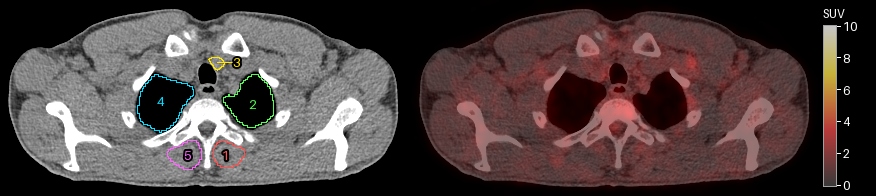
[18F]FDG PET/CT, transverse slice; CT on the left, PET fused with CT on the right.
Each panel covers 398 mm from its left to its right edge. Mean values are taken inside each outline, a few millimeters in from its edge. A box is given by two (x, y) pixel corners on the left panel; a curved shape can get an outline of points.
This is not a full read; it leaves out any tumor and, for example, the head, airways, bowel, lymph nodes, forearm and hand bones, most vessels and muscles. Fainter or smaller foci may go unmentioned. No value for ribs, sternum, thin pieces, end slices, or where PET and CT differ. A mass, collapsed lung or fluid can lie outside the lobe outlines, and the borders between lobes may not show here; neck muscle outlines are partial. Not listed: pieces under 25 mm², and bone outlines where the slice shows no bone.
Level of the thoracic inlet.
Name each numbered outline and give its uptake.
1: left paraspinal muscles, mean SUV 1.3
2: upper lobe of the left lung, mean SUV 0.6
3: left lobe of the thyroid
4: upper lobe of the right lung, mean SUV 0.7
5: right paraspinal muscles, mean SUV 0.9
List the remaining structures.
Left clavicle: (222, 33)-(249, 56); mean SUV 1.3
Right clavicle: (165, 35)-(187, 56); mean SUV 1.7
Left scapula: outline (348, 98) (359, 103) (361, 112) (342, 130) (347, 144) (346, 165) (338, 170) (334, 168) (334, 145) (328, 140) (310, 142) (339, 103); mean SUV 1.2
Right scapula: outline (56, 100) (65, 104) (80, 130) (103, 138) (112, 147) (80, 142) (75, 147) (78, 170) (64, 166) (70, 157) (64, 139) (64, 125) (46, 110) (47, 104); mean SUV 1.5
Sternum: (182, 30)-(194, 40)
Vertebrae (parts of two levels): (189, 99)-(223, 120) and (171, 121)-(200, 146) and (215, 121)-(242, 144) and (201, 135)-(217, 167)
Right ribs: (133, 68)-(153, 92) and (123, 113)-(135, 127) and outline (185, 113) (188, 118) (186, 125) (169, 140) (156, 145) (148, 145) (143, 142) (169, 131) (183, 118)
Left ribs: (259, 71)-(278, 87) and (276, 111)-(289, 125) and (224, 116)-(253, 140)